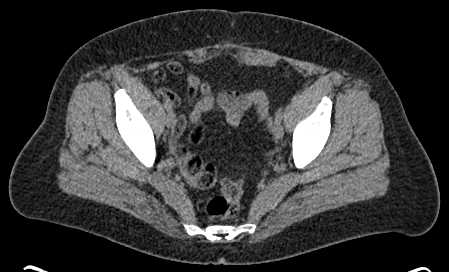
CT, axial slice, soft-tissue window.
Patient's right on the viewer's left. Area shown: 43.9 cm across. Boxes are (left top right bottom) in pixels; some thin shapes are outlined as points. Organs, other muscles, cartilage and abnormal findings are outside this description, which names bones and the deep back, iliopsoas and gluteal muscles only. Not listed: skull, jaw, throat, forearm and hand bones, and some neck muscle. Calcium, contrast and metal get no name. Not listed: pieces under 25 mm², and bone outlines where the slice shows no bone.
Pelvis.
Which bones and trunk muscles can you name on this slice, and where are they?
Left ilium at (293 98 330 168). The right ilium is at (114 89 153 166). Sacrum: (185 224 255 240). The left gluteus maximus is at outline 378,162 384,165 386,183 377,194 322,209 276,234 262,234 264,222 297,193 316,182 358,172. The right gluteus maximus is at outline 65,152 155,198 178,222 180,234 167,235 144,218 68,191 59,180. The left gluteus medius is at (313 93 380 177). The right gluteus medius is at (68 89 107 161). The left gluteus minimus is at (324 96 349 158). Right gluteus minimus at outline 99,85 109,95 113,128 127,145 132,158 111,146 97,128 94,90. Left iliopsoas: (284 75 333 126). The right iliopsoas is at (114 72 164 129).